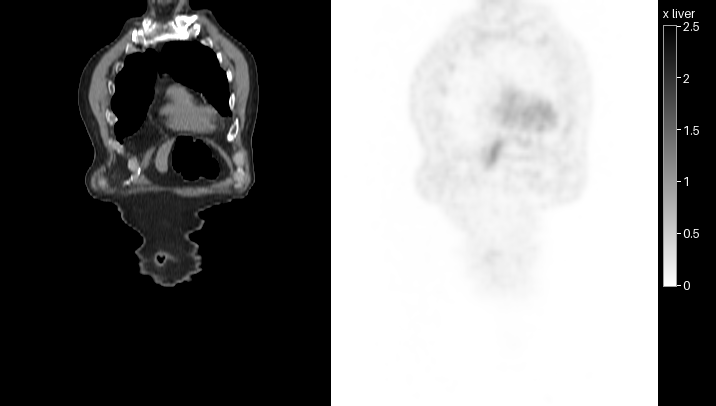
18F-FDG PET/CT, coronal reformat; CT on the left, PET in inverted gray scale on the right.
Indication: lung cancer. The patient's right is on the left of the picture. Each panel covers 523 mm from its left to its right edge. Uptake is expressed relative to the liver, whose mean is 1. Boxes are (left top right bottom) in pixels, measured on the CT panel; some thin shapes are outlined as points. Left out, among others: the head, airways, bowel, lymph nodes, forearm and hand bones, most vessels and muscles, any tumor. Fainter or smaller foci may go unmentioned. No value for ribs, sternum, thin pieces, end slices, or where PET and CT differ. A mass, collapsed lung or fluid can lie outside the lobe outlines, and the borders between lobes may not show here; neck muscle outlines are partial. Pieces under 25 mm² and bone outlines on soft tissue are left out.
The plane lies in the front part of the trunk.
Anatomy and uptake:
Liver: (157 147 166 171)
Middle lobe of the right lung: (114 97 152 143); about 0.1 x liver
Upper lobe of the left lung: (159 41 228 115); about 0.1 x liver
Upper lobe of the right lung: (112 50 157 108); about 0.1 x liver
Heart muscle: (205 106 212 115)
Right ventricle: (161 84 212 133); about 0.6 x liver
Left clavicle: (175 16 194 30)
Right clavicle: (143 19 150 30)
Sternum: (143 22 183 46)
Right rib: (106 112 109 118)
Left ribs: (196 25 198 30) and (203 41 212 46) and (217 53 220 61) and (227 72 231 80) and (229 94 233 108) and (231 122 237 133)